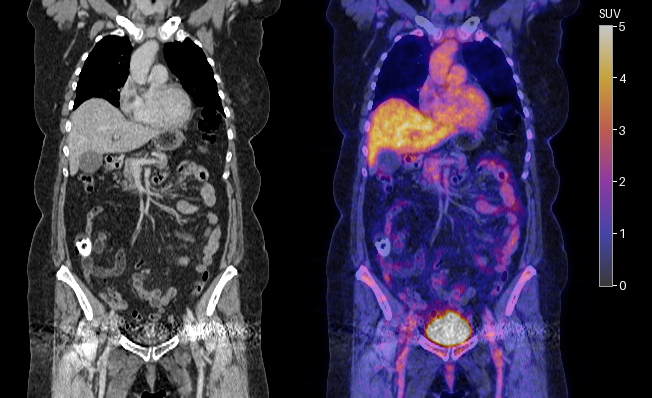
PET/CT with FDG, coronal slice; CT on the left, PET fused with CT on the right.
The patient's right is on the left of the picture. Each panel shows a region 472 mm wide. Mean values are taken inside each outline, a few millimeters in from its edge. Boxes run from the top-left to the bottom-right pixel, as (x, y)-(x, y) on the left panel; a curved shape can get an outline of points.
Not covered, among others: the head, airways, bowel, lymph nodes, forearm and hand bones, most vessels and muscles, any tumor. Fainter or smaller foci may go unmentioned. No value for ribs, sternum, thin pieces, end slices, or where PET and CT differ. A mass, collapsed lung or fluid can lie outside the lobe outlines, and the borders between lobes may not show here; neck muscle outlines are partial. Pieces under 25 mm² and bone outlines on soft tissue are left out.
The plane lies in the front part of the trunk.
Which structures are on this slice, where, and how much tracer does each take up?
Anatomy and uptake:
Bladder: (132, 325)-(168, 344); peak above the display maximum of SUV 5
Gallbladder: (79, 150)-(101, 174); mean SUV 0.9
Liver: (68, 99)-(162, 175); mean SUV 3.7
Lower lobe of the left lung: (210, 101)-(222, 114)
Middle lobe of the right lung: (74, 69)-(125, 106); mean SUV 0.7
Upper lobe of the left lung: (164, 39)-(219, 106); mean SUV 0.6
Upper lobe of the right lung: (83, 36)-(131, 78); mean SUV 0.7
Pancreas: outline (145, 156) (145, 159) (133, 160) (131, 163) (134, 171) (132, 178) (134, 189) (123, 189) (125, 187) (123, 184) (125, 182) (126, 184) (129, 183) (128, 178) (123, 175) (125, 161) (131, 158) (144, 158) and (151, 154)-(166, 168); mean SUV 1.8
Stomach with its contents: (153, 130)-(183, 151); mean SUV 0.7
Left lobe of the thyroid: (150, 0)-(163, 14)
Right lobe of the thyroid: (138, 0)-(149, 14)
Heart muscle: (153, 83)-(190, 127); mean SUV 2.3
Right atrium: (118, 77)-(149, 117); mean SUV 2.1
Left ventricle: (162, 90)-(185, 121); mean SUV 2.7
Right ventricle: (134, 77)-(166, 127); mean SUV 2.7
Aorta: (130, 41)-(157, 83); mean SUV 2.7
Left iliac or femoral artery: (188, 308)-(193, 322)
Right iliac or femoral artery: (109, 310)-(113, 318)
Left iliac or femoral vein: (184, 315)-(196, 348)
Right iliac or femoral vein: (109, 315)-(117, 331)
Portal or splenic vein: (132, 160)-(154, 170) and (113, 135)-(117, 140)
Pulmonary artery: (151, 64)-(166, 78); mean SUV 2.6
Left gluteus medius: (231, 285)-(235, 309)
Right gluteus medius: (56, 291)-(66, 320); mean SUV 1.0
Left gluteus minimus: (219, 283)-(230, 311); mean SUV 1.1
Right gluteus minimus: (64, 283)-(78, 318); mean SUV 0.9
Left iliopsoas muscle: outline (219, 274) (218, 286) (213, 291) (205, 308) (210, 318) (208, 322) (198, 322) (195, 318) (198, 298) (202, 296) (210, 283); mean SUV 1.0
Right iliopsoas muscle: outline (79, 282) (102, 304) (108, 317) (106, 324) (96, 331) (92, 329) (92, 308) (80, 288); mean SUV 1.2
Left pelvic bone: outline (227, 267) (234, 268) (236, 273) (223, 283) (211, 313) (207, 313) (210, 298) (219, 286) (220, 278) and (153, 336)-(177, 359); mean SUV 2.2
Right pelvic bone: outline (62, 265) (70, 272) (70, 275) (86, 298) (91, 308) (91, 318) (87, 318) (84, 313) (73, 287) (67, 282) (57, 279) (57, 270) and outline (123, 336) (133, 344) (150, 349) (149, 358) (144, 359) (136, 352) (125, 348) (118, 341); mean SUV 2.1
Left clavicle: (159, 17)-(179, 38); mean SUV 0.7
Right clavicle: (117, 15)-(141, 38)
Right ribs: (110, 30)-(124, 37) and (95, 36)-(101, 42) and (82, 53)-(87, 59) and (76, 68)-(80, 74) and (73, 83)-(75, 89) and (69, 101)-(73, 110) and (66, 122)-(70, 130) and (64, 146)-(67, 157) and (64, 169)-(67, 175)
Left ribs: (176, 30)-(187, 40) and (194, 41)-(199, 46) and (207, 58)-(213, 65) and (214, 75)-(218, 82) and (219, 90)-(223, 98) and (223, 107)-(229, 117) and (228, 130)-(232, 140) and (226, 152)-(230, 160) and (223, 173)-(228, 177)
On PET there is increased uptake at (129, 315)-(168, 343), in or next to the bladder (peak above the display maximum of SUV 5).